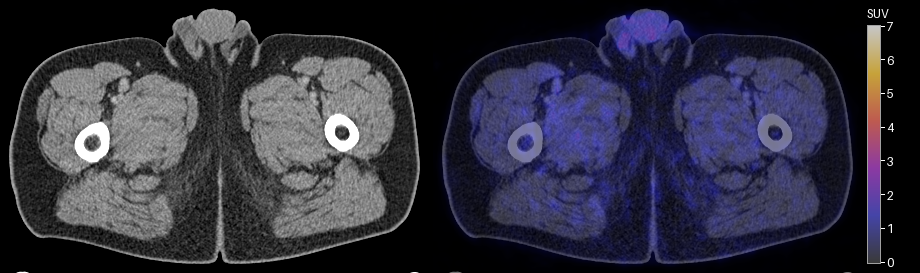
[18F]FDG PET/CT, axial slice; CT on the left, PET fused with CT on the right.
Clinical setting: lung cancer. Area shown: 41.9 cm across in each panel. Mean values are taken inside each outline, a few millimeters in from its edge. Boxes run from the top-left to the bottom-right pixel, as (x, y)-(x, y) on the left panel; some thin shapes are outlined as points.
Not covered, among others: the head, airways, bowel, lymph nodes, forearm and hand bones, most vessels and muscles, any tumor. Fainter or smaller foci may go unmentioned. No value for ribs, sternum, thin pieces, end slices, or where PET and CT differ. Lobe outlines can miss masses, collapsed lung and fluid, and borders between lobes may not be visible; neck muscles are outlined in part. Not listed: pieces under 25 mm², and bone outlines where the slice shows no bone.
Level of the upper thighs, below the pelvic bones.
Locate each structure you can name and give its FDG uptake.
Left gluteus maximus (281, 164)-(380, 233): SUVmean 0.5. Right gluteus maximus (64, 175)-(167, 236): SUVmean 0.6. Left femur, (325, 113)-(358, 151), SUVmean 0.5. The right femur is at (75, 122)-(109, 161), SUVmean 0.8.